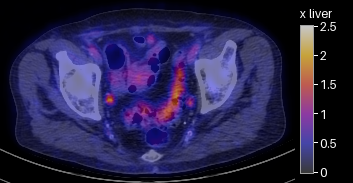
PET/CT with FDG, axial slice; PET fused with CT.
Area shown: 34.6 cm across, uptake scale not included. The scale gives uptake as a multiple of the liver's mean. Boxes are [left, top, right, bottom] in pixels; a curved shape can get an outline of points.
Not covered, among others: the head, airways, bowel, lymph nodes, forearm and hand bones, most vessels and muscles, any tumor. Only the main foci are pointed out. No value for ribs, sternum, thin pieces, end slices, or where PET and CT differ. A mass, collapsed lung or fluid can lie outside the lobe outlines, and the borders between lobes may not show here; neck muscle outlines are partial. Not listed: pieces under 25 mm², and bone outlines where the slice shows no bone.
Pelvic level.
The left external iliac or femoral artery is at [193, 44, 200, 53]. The right external iliac or femoral artery is at [88, 49, 96, 55]. The left external iliac vein is at [187, 50, 195, 63]. The right external iliac or femoral vein is at [94, 53, 101, 63]. Left gluteus maximus outline 265,97 263,123 250,139 200,158 186,161 177,159 176,154 194,140: mean uptake 0.3 times the liver's. Right gluteus maximus, [33, 115, 128, 164], mean uptake 0.3 times the liver's. Left gluteus medius, [244, 46, 270, 103], mean uptake 0.3 times the liver's. Right gluteus medius, [19, 64, 46, 112], mean uptake 0.3 times the liver's. Left gluteus minimus, [228, 44, 252, 102], mean uptake 0.2 times the liver's. The right gluteus minimus is at outline 40,59 45,62 50,79 69,110 58,107 42,86 37,73, mean uptake 0.3 times the liver's. The left iliopsoas is at [200, 30, 240, 58], mean uptake 0.3 times the liver's. The right iliopsoas is at [49, 40, 91, 64], mean uptake 0.4 times the liver's. Left ilium and acetabulum, [195, 40, 236, 112], mean uptake 0.3 times the liver's. Right ilium and acetabulum, [56, 52, 100, 120], mean uptake 0.3 times the liver's. Sacrum at [136, 151, 161, 161].